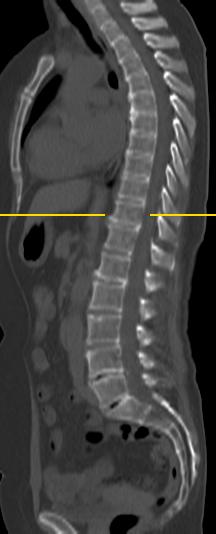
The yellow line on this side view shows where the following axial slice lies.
The slice is at T11.
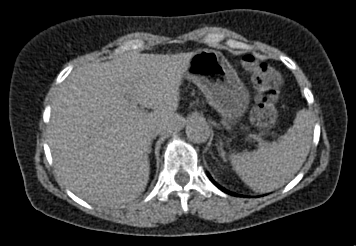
CT, axial slice, soft-tissue window.
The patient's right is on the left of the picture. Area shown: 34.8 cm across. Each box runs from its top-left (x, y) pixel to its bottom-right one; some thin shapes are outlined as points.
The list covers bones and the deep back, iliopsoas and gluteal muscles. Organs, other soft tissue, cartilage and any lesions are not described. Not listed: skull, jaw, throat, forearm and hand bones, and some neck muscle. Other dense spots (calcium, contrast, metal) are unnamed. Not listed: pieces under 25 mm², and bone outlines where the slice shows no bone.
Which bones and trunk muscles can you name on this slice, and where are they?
Part of T10: (179, 193) to (187, 210). T11: (158, 139) to (210, 200). The left rib 7 is at (281, 56) to (294, 67). Left rib 8 at (304, 88) to (312, 101). Left rib 9: (315, 124) to (320, 143). Left rib 10: (285, 173) to (303, 190). The left rib 11 is at (199, 170) to (226, 197). The right rib 7 is at (57, 67) to (72, 81). Right rib 8 at (44, 107) to (49, 120). The right rib 9 is at (44, 144) to (50, 163). Right rib 10 at (67, 190) to (89, 207). Right rib 11: (145, 176) to (163, 201). Left paraspinal muscles at (188, 194) to (244, 220). The right paraspinal muscles are at (127, 196) to (180, 223).